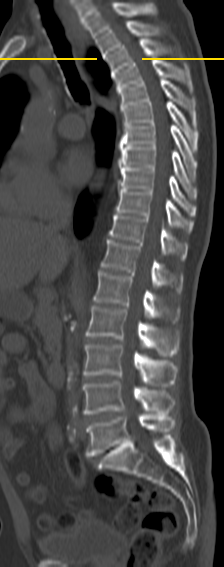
Sagittal CT along the spine; the yellow line, broken over the vertebra, marks the level of the next picture.
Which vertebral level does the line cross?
The line crosses the T3 vertebral body.
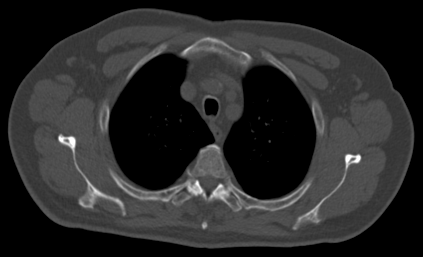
Transverse CT slice, bone window.
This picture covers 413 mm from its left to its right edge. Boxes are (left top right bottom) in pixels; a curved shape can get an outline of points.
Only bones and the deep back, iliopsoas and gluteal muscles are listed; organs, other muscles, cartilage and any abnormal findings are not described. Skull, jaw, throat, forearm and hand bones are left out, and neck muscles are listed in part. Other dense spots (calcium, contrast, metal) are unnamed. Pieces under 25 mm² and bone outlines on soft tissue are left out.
Anatomy:
- T3 vertebra: (196 146 224 178)
- Part of T4: (210 183 241 210) and (173 180 204 204)
- Left 2nd rib: (263 52 296 82)
- Left 3rd rib: (313 100 324 135)
- Left 4th rib: outline 228,177 238,190 257,200 284,199 308,180 310,184 292,204 270,210 244,207 229,190
- Right 2nd rib: (126 45 165 81)
- Right 3rd rib: (100 105 108 133)
- Right 4th rib: outline 109,169 123,182 142,191 162,191 187,180 188,183 167,201 140,199 123,190
- Sternum: (184 36 241 62)
- Left scapula: outline 348,153 359,154 360,160 349,166 343,182 321,204 319,220 303,222 295,228 297,218 316,205 340,182 345,168 344,158
- Right scapula: outline 60,134 75,138 78,167 94,186 123,203 123,213 116,203 106,199 98,200 92,207 79,202 86,191 86,182 74,164 71,150 59,142
- Left deep back muscles: (211 203 239 225)
- Right deep back muscles: (170 200 201 221)